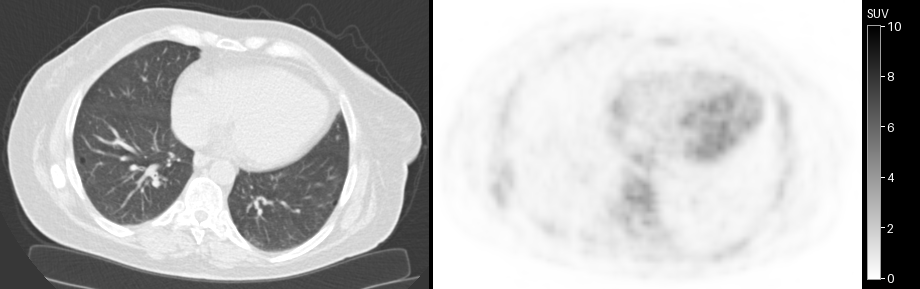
[18F]FDG PET/CT, transverse slice (lung window); CT on the left, PET in inverted gray scale on the right.
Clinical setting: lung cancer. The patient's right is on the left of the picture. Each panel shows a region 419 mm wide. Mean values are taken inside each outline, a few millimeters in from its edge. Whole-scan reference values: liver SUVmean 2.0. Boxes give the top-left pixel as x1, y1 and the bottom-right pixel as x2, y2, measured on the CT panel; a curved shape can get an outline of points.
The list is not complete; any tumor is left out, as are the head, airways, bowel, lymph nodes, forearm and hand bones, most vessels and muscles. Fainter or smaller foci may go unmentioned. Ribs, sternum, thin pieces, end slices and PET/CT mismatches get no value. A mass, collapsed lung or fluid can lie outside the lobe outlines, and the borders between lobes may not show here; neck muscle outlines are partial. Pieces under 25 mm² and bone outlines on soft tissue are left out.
Chest.
Outlined structures:
- Left lower lobe: x1=227 y1=150 x2=347 y2=252; SUVmean 0.5, well below the liver
- Right lower lobe: x1=73 y1=107 x2=193 y2=224; SUVmean 0.5, well below the liver
- Right middle lobe: x1=80 y1=41 x2=199 y2=117; SUVmean 0.4, well below the liver
- Left upper lobe: x1=310 y1=111 x2=349 y2=152
- Myocardium: outline 302,87 313,88 326,99 327,114 323,124 303,146 284,160 257,163 250,153 272,153 292,142 316,120 321,112 321,102 312,95 297,95 280,101 263,114 245,118 238,126 234,113 244,105 255,104 280,91; SUVmean 2.5, above the liver
- Left atrium: x1=220 y1=130 x2=249 y2=154
- Right atrium: x1=173 y1=80 x2=230 y2=143; SUVmean 1.4, below the liver
- Left ventricle: x1=237 y1=96 x2=320 y2=154; SUVmean 2.8, above the liver
- Right ventricle: x1=210 y1=68 x2=306 y2=114; SUVmean 1.3, below the liver
- Aorta: x1=210 y1=161 x2=235 y2=184; SUVmean 1.3, below the liver
- Inferior vena cava: x1=180 y1=138 x2=206 y2=144
- Left deep back muscles: x1=204 y1=233 x2=241 y2=261; SUVmean 1.0
- Right deep back muscles: x1=143 y1=227 x2=192 y2=252; SUVmean 0.9
- Right scapula: x1=51 y1=165 x2=64 y2=186
- Sternum: x1=217 y1=39 x2=241 y2=49
- Vertebrae (parts of two levels): x1=176 y1=178 x2=226 y2=238 and x1=191 y1=228 x2=204 y2=243; SUVmean 2.9
- Right ribs: x1=67 y1=95 x2=79 y2=135 and x1=67 y1=159 x2=84 y2=198 and x1=153 y1=203 x2=183 y2=225 and x1=97 y1=219 x2=133 y2=235
- Left ribs: x1=341 y1=96 x2=355 y2=141 and x1=341 y1=167 x2=355 y2=206 and outline 222,211 226,213 231,224 246,242 247,247 239,245 228,236 226,227 220,219 and outline 328,227 330,231 326,237 303,254 286,260 270,260 292,252